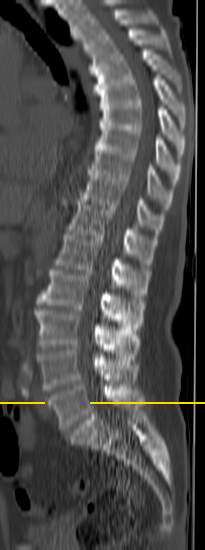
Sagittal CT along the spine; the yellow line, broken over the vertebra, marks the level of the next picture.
Level: L5.
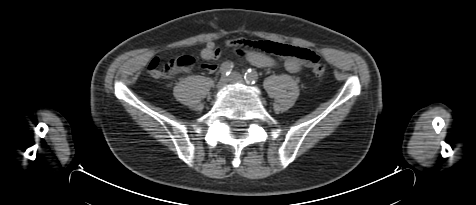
CT, axial slice, soft-tissue window.
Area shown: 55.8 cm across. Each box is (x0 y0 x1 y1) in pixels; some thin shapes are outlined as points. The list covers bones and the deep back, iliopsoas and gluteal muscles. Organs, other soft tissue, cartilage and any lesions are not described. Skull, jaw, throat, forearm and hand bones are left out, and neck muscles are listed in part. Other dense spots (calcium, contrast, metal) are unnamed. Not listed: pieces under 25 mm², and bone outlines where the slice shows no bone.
Anatomy:
L5: (199 84 275 123) and outline 226,129 226,134 232,140 245,140 250,136 250,132 262,138 240,150 239,163 235,166 233,145 219,140 214,145 211,143 216,134
Left iliac bone: outline 352,76 358,80 358,94 351,96 315,124 301,141 293,159 284,167 279,150 288,132 321,114 338,97
Right iliac bone: outline 117,82 121,82 146,107 185,128 193,147 190,164 179,157 168,132 156,119 116,95
Sacrum: (272 130 278 136) and (194 127 199 132)
Left paraspinal muscles: (243 147 278 177)
Right paraspinal muscles: (196 141 230 176)
Left gluteus medius: outline 348,100 351,100 352,106 344,120 311,148 301,151 308,134
Right gluteus medius: outline 124,104 158,123 167,134 171,149 167,149 135,122 123,109
Left psoas muscle: (264 75 296 109)
Right psoas muscle: (174 76 211 106)